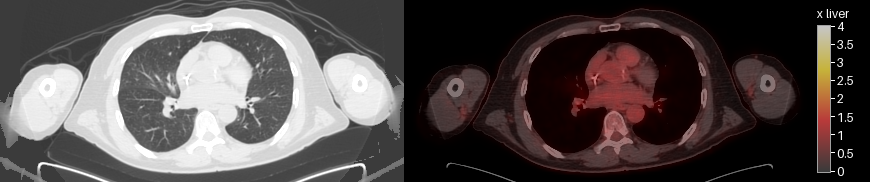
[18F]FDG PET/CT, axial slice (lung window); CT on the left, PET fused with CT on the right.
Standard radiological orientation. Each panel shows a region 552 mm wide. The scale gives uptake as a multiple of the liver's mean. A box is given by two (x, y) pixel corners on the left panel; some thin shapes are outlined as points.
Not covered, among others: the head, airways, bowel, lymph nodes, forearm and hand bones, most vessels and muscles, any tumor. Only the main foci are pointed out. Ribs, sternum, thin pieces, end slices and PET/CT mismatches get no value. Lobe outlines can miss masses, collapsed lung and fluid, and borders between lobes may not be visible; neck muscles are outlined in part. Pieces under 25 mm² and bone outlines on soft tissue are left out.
Thoracic level.
Anatomy and uptake:
Lower lobe of the left lung: (225, 78)-(292, 143); about 0.2 x liver
Lower lobe of the right lung: (118, 89)-(196, 152); about 0.2 x liver
Middle lobe of the right lung: (119, 52)-(182, 97); about 0.2 x liver
Upper lobe of the left lung: (203, 30)-(292, 95); about 0.1 x liver
Upper lobe of the right lung: (134, 32)-(206, 56); about 0.1 x liver
Heart muscle: (223, 63)-(251, 88); about 0.5 x liver
Left atrium: (184, 84)-(232, 106); about 0.9 x liver
Right atrium: (175, 51)-(195, 84); about 0.8 x liver
Right ventricle: (207, 44)-(233, 65); about 0.8 x liver
Aorta: (192, 60)-(215, 82) and (218, 105)-(236, 123); about 0.9 x liver
Left paraspinal muscles: (214, 145)-(243, 158); about 0.3 x liver
Right paraspinal muscles: (180, 147)-(207, 163); about 0.3 x liver
Left humerus: (352, 75)-(366, 91); about 0.2 x liver
Right humerus: (39, 78)-(55, 96); about 0.2 x liver
Sternum: (191, 23)-(211, 31)
Vertebrae (parts of two levels): (196, 111)-(219, 137) and outline (217, 137) (221, 138) (223, 142) (219, 142) (211, 146) (199, 144) (195, 146) (191, 152) (189, 153) (187, 151) (187, 147) (198, 140) (210, 142) and (207, 148)-(211, 153); about 0.7 x liver
Right ribs: (121, 47)-(131, 62) and (113, 79)-(118, 95) and (116, 111)-(123, 129) and (136, 144)-(154, 157)
Left ribs: (273, 35)-(285, 47) and (290, 63)-(297, 75) and (294, 89)-(298, 107) and (271, 123)-(287, 144)